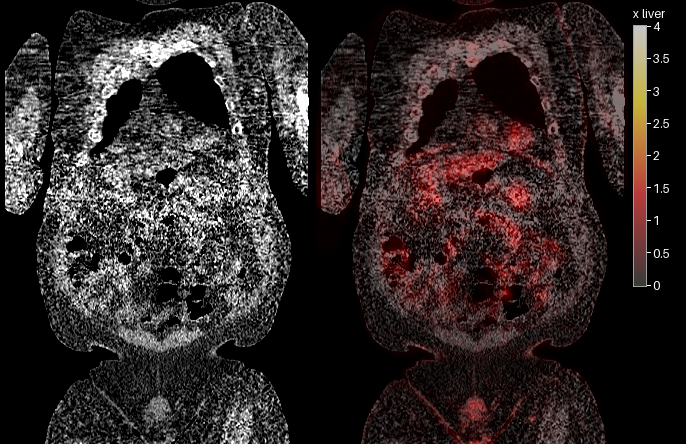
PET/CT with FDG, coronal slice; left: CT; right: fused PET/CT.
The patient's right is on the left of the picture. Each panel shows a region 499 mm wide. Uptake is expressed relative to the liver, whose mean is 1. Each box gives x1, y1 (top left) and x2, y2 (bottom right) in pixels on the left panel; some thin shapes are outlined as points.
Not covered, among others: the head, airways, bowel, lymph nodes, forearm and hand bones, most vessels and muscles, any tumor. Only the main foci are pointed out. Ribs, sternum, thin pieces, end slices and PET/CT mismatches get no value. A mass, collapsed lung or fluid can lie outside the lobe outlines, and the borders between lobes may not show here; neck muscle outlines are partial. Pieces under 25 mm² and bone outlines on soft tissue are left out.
The plane lies in the front part of the trunk.
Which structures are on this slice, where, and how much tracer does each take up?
[{"structure": "liver", "location": "x1=132 y1=151 x2=193 y2=178 and x1=104 y1=160 x2=130 y2=192", "uptake": "here 1.0 times the whole liver's mean"}, {"structure": "middle lobe of the right lung", "location": "outline 108,111 112,113 128,113 127,118 118,127 111,141 104,145 100,153 90,154 104,140 103,127 105,119 109,116", "uptake": "about 0.1 x liver"}, {"structure": "upper lobe of the left lung", "location": "x1=156 y1=56 x2=226 y2=126", "uptake": "about 0.1 x liver"}, {"structure": "upper lobe of the right lung", "location": "x1=107 y1=84 x2=139 y2=112", "uptake": "about 0.1 x liver"}, {"structure": "stomach with its contents", "location": "x1=154 y1=169 x2=182 y2=191", "uptake": "about 0.4 x liver"}, {"structure": "heart muscle", "location": "x1=202 y1=127 x2=216 y2=143"}, {"structure": "right ventricle", "location": "x1=162 y1=117 x2=207 y2=146"}, {"structure": "left humerus", "location": "x1=296 y1=88 x2=307 y2=121", "uptake": "about 0.2 x liver"}, {"structure": "sternum", "location": "x1=147 y1=42 x2=167 y2=66"}, {"structure": "right ribs", "location": "x1=102 y1=86 x2=107 y2=93 and x1=95 y1=107 x2=102 y2=116 and x1=89 y1=129 x2=96 y2=140"}, {"structure": "left ribs", "location": "x1=190 y1=42 x2=194 y2=46 and x1=205 y1=57 x2=213 y2=66 and x1=215 y1=76 x2=220 y2=87 and x1=225 y1=100 x2=232 y2=109 and x1=232 y1=123 x2=240 y2=132"}]